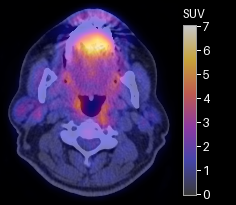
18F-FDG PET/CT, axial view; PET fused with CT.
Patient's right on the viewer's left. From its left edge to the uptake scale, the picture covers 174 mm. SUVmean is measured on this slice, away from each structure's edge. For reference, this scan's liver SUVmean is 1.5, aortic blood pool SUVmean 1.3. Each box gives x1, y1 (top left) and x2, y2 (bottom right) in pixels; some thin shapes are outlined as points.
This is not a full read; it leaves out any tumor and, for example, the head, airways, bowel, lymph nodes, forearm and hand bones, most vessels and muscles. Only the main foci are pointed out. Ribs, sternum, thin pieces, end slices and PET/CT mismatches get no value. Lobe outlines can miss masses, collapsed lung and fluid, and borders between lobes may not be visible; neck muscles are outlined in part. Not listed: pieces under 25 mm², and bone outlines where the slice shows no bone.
Level of the middle cervical spine.
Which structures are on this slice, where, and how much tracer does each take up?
The cervical vertebra is at outline 70,121 74,125 84,122 97,124 105,136 110,127 117,133 110,136 117,143 91,153 87,157 89,164 85,164 84,154 62,140 62,131 68,130 62,125, SUVmean about 1.8.
Increased uptake at the level of the middle of the neck, over 4 cm in front of the spine, near the midline covers x1=61 y1=30 x2=122 y2=127 (peak SUV 6.4 in this picture). There is a focus of increased uptake at the level of the middle of the neck, over 4 cm in front of the spine, near the midline (peak SUV 2.7 in this picture), at x1=75 y1=14 x2=86 y2=19. A focus of increased uptake lies at the level of the middle of the neck, over 4 cm in front of the spine, at x1=97 y1=14 x2=110 y2=19; peak SUV 2.7 in this picture.